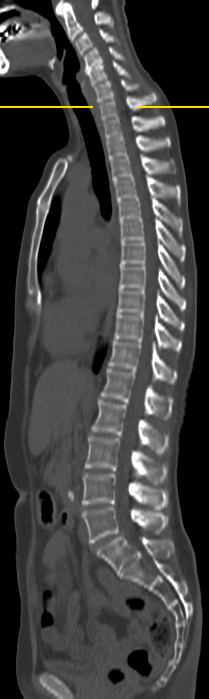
The yellow line on this side view shows where the following axial slice lies.
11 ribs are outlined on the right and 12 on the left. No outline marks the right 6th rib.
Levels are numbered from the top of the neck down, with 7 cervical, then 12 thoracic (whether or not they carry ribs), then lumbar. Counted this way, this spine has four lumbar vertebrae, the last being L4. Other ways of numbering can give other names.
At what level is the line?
The line runs through the body of C7.
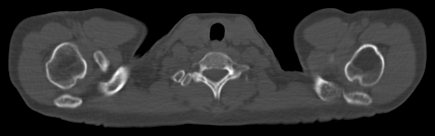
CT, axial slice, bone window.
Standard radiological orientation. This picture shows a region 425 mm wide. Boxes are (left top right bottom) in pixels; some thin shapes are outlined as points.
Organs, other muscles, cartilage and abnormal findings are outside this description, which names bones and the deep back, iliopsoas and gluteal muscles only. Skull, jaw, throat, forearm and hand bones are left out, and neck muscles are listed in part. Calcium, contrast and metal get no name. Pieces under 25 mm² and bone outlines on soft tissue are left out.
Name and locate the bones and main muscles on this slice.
C7 vertebra at (194 52 248 98). The part of T1 is at (181 72 194 86). Left clavicle at (313 75 338 99). Right clavicle at (98 66 129 97). Left humerus: (344 43 384 88). The right humerus is at (46 42 87 89). The left scapula is at (344 88 370 105). Right scapula: (55 91 81 108) and (95 52 108 73). The left deep back muscles are at (223 81 250 106). The right deep back muscles are at (181 84 210 106). Right rib: (172 70 184 80).